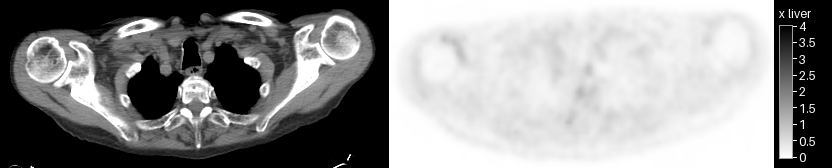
[18F]FDG PET/CT, axial slice; left: CT; right: PET, darker meaning more uptake.
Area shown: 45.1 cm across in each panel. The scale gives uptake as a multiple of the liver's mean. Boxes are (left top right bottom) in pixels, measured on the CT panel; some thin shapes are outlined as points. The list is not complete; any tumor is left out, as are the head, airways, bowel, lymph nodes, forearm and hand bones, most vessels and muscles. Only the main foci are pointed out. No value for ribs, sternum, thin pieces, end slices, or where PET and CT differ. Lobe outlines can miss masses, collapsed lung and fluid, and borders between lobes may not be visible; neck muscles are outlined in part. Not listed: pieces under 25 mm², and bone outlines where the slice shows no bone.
Level of the thoracic inlet.
[{"structure": "left upper lobe", "location": "(205 45 260 113)", "uptake": "mean uptake 0.3 times the liver's"}, {"structure": "right upper lobe", "location": "(128 57 181 118)", "uptake": "mean uptake 0.3 times the liver's"}, {"structure": "right thyroid lobe", "location": "(170 34 185 45)"}, {"structure": "left deep back muscles", "location": "(202 122 223 141)", "uptake": "mean uptake 0.5 times the liver's"}, {"structure": "right deep back muscles", "location": "(169 124 191 143)", "uptake": "mean uptake 0.5 times the liver's"}, {"structure": "left clavicle", "location": "(230 13 271 26)"}, {"structure": "right clavicle", "location": "(118 20 156 37)"}, {"structure": "left humerus", "location": "(320 16 359 59)", "uptake": "mean uptake 0.1 times the liver's"}, {"structure": "right humerus", "location": "(26 37 66 82)", "uptake": "mean uptake 0.2 times the liver's"}, {"structure": "left scapula", "location": "outline 308,25 313,26 308,39 318,42 334,63 322,64 317,78 280,108 265,127 259,130 258,127 267,114 293,87 297,71 295,36", "uptake": "mean uptake 0.3 times the liver's"}, {"structure": "right scapula", "location": "outline 71,42 81,43 90,51 92,80 111,101 108,106 111,110 127,122 129,129 124,134 132,139 128,140 101,115 74,99 67,84 54,85 67,62 78,57 77,51 70,45", "uptake": "mean uptake 0.4 times the liver's"}, {"structure": "vertebrae (parts of three levels)", "location": "(184 76 206 85) and (182 86 208 103) and (202 108 210 113) and (166 109 190 130) and outline 210,110 198,124 197,130 200,135 200,146 197,147 196,138 194,136 196,128 187,115 191,115 193,119 198,120 201,114 and (210 113 227 126)", "uptake": "mean uptake 0.9 times the liver's"}, {"structure": "right ribs", "location": "(126 63 140 77) and (122 95 129 106) and outline 175,110 177,110 176,113 160,127 147,129 143,128 140,124 140,122 154,121 165,117"}, {"structure": "left ribs", "location": "(245 56 259 68) and (259 83 268 96) and (219 110 255 124)"}]